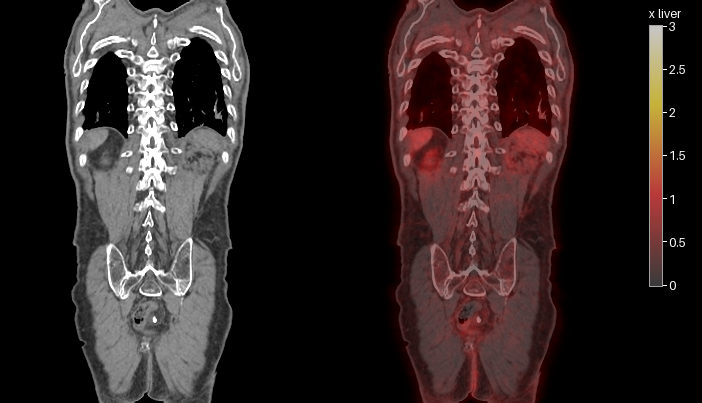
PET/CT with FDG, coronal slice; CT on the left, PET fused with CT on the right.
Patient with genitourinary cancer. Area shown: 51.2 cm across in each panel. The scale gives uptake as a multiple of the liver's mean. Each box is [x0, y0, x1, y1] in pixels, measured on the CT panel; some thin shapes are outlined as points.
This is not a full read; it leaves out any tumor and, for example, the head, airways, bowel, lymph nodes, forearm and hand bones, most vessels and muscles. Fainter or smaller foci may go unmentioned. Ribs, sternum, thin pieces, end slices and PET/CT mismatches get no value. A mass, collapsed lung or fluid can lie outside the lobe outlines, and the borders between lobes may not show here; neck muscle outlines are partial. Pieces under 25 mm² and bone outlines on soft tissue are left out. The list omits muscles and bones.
The plane lies in the back part of the trunk.
[{"structure": "right kidney", "location": "[101, 158, 108, 165]"}, {"structure": "liver", "location": "[87, 129, 108, 150]", "uptake": "here 1.0 times the whole liver's mean"}, {"structure": "lower lobe of the left lung", "location": "[171, 38, 224, 137] and [205, 125, 225, 135] and [222, 111, 225, 121]", "uptake": "about 0.3 x liver"}, {"structure": "lower lobe of the right lung", "location": "[83, 54, 127, 137]", "uptake": "about 0.3 x liver"}, {"structure": "spleen", "location": "[191, 130, 220, 153]", "uptake": "about 0.8 x liver"}]